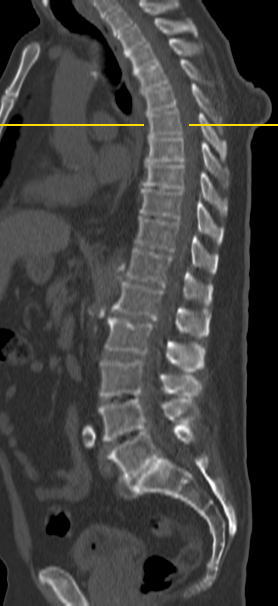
Sagittal CT along the spine; the yellow line, broken over the vertebra, marks the level of the next picture.
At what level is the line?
The line crosses the T7 vertebral body.
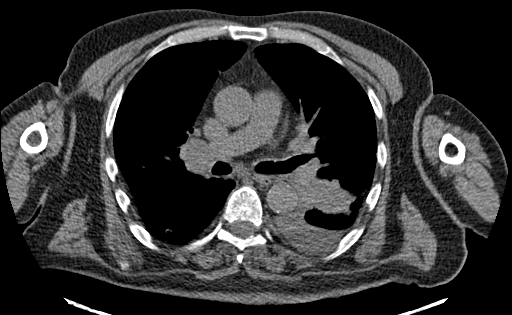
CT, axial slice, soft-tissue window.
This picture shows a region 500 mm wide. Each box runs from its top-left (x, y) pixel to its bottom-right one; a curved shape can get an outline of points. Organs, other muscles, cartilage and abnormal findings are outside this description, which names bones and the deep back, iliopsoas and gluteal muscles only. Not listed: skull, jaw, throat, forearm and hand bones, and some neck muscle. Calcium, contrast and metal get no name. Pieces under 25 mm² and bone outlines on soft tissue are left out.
Part of T6: (237, 254) to (242, 261). T7: (224, 188) to (262, 225) and (218, 231) to (265, 248). The left rib 3 is at (322, 49) to (341, 64). Left rib 4 at (369, 89) to (380, 117). The left rib 5 is at (377, 144) to (385, 167). Left rib 6 at (366, 185) to (379, 210). Left rib 7: outline (357, 228) (361, 229) (359, 235) (346, 249) (332, 258) (325, 258) (334, 252) (339, 247) (339, 243). Right rib 3: (148, 46) to (162, 58). Right rib 4 at (106, 89) to (122, 136). The right rib 5 is at (106, 158) to (116, 181). Right rib 6: (117, 191) to (128, 211). The right rib 7 is at (132, 225) to (156, 248). Right rib 8: (198, 221) to (220, 244). The sternum is at (230, 26) to (266, 39). The left humerus is at (439, 134) to (465, 165). Right humerus: (20, 122) to (47, 153). Left paraspinal muscles at (246, 248) to (285, 270). Right paraspinal muscles: (197, 243) to (234, 267).